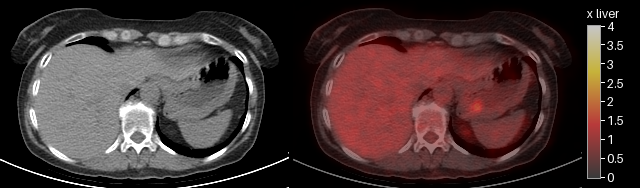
FDG PET/CT, transverse slice; left: CT; right: fused PET/CT.
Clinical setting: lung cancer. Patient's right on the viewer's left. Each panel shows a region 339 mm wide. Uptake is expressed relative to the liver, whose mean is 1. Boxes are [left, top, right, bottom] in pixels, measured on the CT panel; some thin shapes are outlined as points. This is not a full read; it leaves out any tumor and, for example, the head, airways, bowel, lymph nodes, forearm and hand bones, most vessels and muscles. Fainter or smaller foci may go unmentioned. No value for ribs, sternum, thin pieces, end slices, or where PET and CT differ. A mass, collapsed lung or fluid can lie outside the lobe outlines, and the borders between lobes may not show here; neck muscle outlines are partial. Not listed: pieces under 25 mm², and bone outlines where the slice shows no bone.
Lower chest and upper abdomen.
Liver [36, 44, 187, 157]: mean uptake on this slice 1.0 times the whole liver's mean. Left lower lobe at outline 244,114 245,114 245,118 243,119 242,125 241,127 238,129 238,131 236,134 234,135 232,139 230,140 227,144 224,145 222,148 218,150 216,150 215,152 213,153 207,154 206,155 203,155 202,157 196,157 195,155 187,155 186,154 183,154 182,153 176,152 175,150 172,148 170,148 168,145 166,145 164,142 161,140 161,137 159,134 159,132 157,131 157,128 156,127 156,124 156,126 158,127 159,129 160,134 162,136 165,137 167,140 171,142 173,142 173,143 176,145 184,147 185,149 194,150 195,153 200,156 203,153 207,153 208,154 210,154 220,145 224,144 226,141 229,140 230,139 230,137 233,135 233,133 235,131 235,129 236,129 240,125 240,122 242,121 242,117 and [232, 56, 242, 71]. Right middle lobe: [82, 37, 108, 48]. The spleen is at [178, 109, 232, 148], mean uptake 0.7 times the liver's. The stomach is at [164, 58, 236, 120], mean uptake 0.7 times the liver's. The aorta is at [139, 82, 159, 102], mean uptake 0.7 times the liver's. The inferior vena cava is at [124, 81, 133, 88]. Left deep back muscles [142, 151, 188, 168]: mean uptake 0.3 times the liver's. The right deep back muscles are at [95, 151, 135, 167], mean uptake 0.4 times the liver's. Vertebra, [121, 104, 156, 152], mean uptake 0.8 times the liver's. The right ribs are at [65, 38, 72, 42] and [40, 54, 50, 67] and [33, 80, 38, 95] and [30, 109, 36, 127] and [106, 136, 122, 152] and [49, 146, 70, 161]. Left ribs at [235, 51, 246, 62] and [246, 78, 252, 92] and [242, 113, 249, 130] and [153, 135, 175, 154] and [206, 148, 226, 160].